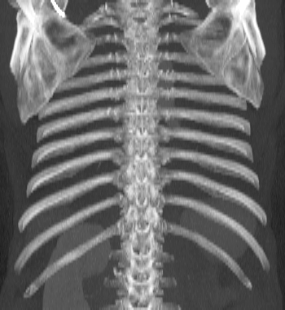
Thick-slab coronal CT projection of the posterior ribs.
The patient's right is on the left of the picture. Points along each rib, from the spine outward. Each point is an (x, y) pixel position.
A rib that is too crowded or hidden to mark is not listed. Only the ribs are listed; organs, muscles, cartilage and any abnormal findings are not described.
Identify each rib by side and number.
Right 1st rib: (108, 11)
Right 2nd rib: (111, 21)
Right 3rd rib: (112, 38)
Right 4th rib: (113, 57) (92, 61)
Right 5th rib: (113, 74) (92, 80) (71, 83)
Right 6th rib: (112, 93) (91, 96) (70, 103)
Right 7th rib: (111, 112) (90, 116) (69, 122)
Right 8th rib: (111, 133) (90, 137) (70, 144)
Right 9th rib: (112, 155) (91, 158) (70, 168)
Right 10th rib: (112, 177) (91, 183) (70, 194)
Right 11th rib: (112, 200) (91, 210) (71, 221)
Right 12th rib: (112, 230) (91, 242) (70, 255)
Left 1st rib: (167, 8) (188, 11)
Left 2nd rib: (169, 19) (189, 20)
Left 3rd rib: (170, 37)
Left 4th rib: (171, 56) (191, 61)
Left 5th rib: (171, 75) (192, 78) (212, 80)
Left 6th rib: (170, 93) (191, 94) (212, 98)
Left 7th rib: (170, 113) (190, 114) (211, 119)
Left 8th rib: (169, 133) (190, 134) (211, 140)
Left 9th rib: (170, 154) (191, 155) (212, 162)
Left 10th rib: (170, 175) (191, 177) (212, 188)
Left 11th rib: (170, 199) (191, 203) (212, 214)
Left 12th rib: (171, 227) (191, 235) (212, 247)